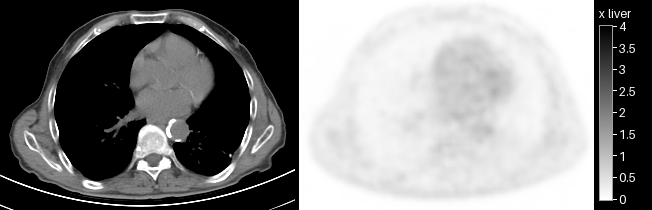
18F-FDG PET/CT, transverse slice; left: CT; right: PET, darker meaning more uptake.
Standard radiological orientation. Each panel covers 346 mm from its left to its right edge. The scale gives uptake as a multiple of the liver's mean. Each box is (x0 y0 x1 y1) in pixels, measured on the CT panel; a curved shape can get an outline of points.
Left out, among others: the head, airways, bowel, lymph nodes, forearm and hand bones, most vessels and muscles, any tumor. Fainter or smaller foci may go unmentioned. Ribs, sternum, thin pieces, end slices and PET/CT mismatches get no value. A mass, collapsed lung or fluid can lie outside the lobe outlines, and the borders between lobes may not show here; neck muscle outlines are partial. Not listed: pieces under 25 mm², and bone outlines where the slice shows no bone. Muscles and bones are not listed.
The slice passes through the chest.
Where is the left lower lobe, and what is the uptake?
At (187 115 242 151) and (173 143 228 174); mean uptake 0.3 times the liver's.
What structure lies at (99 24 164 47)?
Right upper lobe.
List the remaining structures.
Right middle lobe: (55 37 140 126); mean uptake 0.2 times the liver's
Left upper lobe: outline 169,24 186,25 195,29 212,39 235,60 244,75 249,95 249,117 244,133 205,122 197,117 196,112 218,86 218,70 201,47 181,33 170,30; mean uptake 0.2 times the liver's
Myocardium: (178 61 214 102)
Left atrium: (137 87 188 118); mean uptake 0.8 times the liver's
Right lower lobe: (59 97 145 179); mean uptake 0.3 times the liver's
Right ventricle: (160 35 196 67); mean uptake 0.7 times the liver's
Left ventricle: (185 86 191 93)
Right atrium: (129 52 145 87); mean uptake 0.8 times the liver's
Aorta: (146 61 171 83) and (166 119 189 141); mean uptake 0.8 times the liver's